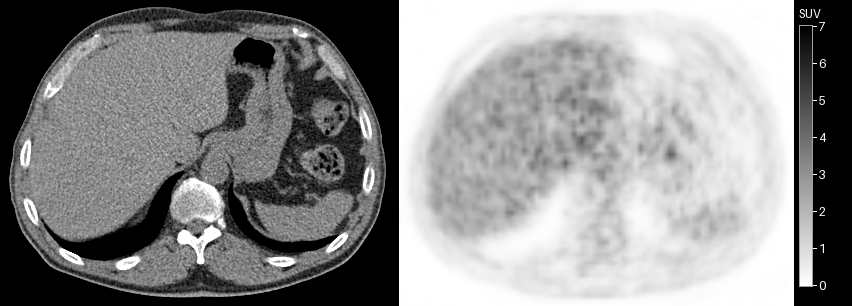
PET/CT with FDG, axial slice; CT on the left, PET in inverted gray scale on the right.
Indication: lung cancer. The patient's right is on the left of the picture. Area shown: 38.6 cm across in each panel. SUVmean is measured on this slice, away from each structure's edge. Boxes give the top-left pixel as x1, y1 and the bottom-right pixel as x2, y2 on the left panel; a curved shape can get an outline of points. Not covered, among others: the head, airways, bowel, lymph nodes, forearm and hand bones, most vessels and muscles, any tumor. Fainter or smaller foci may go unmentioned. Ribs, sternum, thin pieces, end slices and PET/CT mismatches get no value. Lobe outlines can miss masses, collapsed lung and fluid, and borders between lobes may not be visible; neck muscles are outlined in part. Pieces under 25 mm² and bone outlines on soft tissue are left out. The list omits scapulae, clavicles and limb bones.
Lower chest and upper abdomen.
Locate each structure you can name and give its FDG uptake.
Outlined structures:
- Liver: x1=30 y1=31 x2=244 y2=240; mean SUV 2.4
- Lower lobe of the left lung: outline 228,190 240,205 244,220 264,238 282,244 295,242 307,246 323,239 332,240 318,248 301,251 287,248 281,251 267,246 239,226 230,207
- Lower lobe of the right lung: outline 175,175 178,177 172,184 169,203 157,234 140,248 115,257 90,258 62,246 64,242 80,244 109,238 137,227 152,211 165,182 170,182; mean SUV 0.2
- Spleen: x1=255 y1=190 x2=352 y2=240; mean SUV 1.5
- Stomach with its contents: x1=213 y1=36 x2=292 y2=181; mean SUV 1.3; in or next to it: SUV up to 4.3 here
- Aorta: x1=201 y1=156 x2=229 y2=183; mean SUV 2.0
- IVC: x1=172 y1=150 x2=181 y2=160
- Portal or splenic vein: x1=307 y1=193 x2=317 y2=198
- Left paraspinal muscles: x1=207 y1=241 x2=269 y2=280; mean SUV 0.7
- Right paraspinal muscles: x1=132 y1=242 x2=192 y2=281; mean SUV 0.8
- Vertebrae (parts of two levels): outline 193,178 215,188 221,202 217,212 215,210 218,207 197,191 188,189 179,192 184,181 and x1=204 y1=213 x2=218 y2=221 and x1=205 y1=225 x2=220 y2=234 and x1=178 y1=230 x2=187 y2=241 and outline 208,233 220,235 204,244 203,263 198,263 196,250 189,243 181,243 181,238 189,235 198,239
- Right ribs: x1=45 y1=84 x2=57 y2=95 and x1=21 y1=139 x2=30 y2=164 and x1=24 y1=198 x2=37 y2=223 and x1=59 y1=249 x2=81 y2=263 and x1=116 y1=258 x2=138 y2=269
- Left ribs: x1=359 y1=110 x2=371 y2=137 and x1=364 y1=167 x2=374 y2=192 and x1=218 y1=218 x2=224 y2=227 and x1=327 y1=233 x2=348 y2=251 and x1=268 y1=257 x2=295 y2=266